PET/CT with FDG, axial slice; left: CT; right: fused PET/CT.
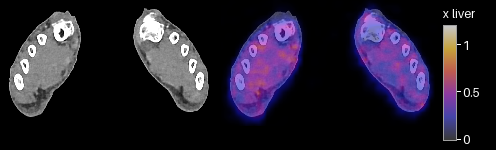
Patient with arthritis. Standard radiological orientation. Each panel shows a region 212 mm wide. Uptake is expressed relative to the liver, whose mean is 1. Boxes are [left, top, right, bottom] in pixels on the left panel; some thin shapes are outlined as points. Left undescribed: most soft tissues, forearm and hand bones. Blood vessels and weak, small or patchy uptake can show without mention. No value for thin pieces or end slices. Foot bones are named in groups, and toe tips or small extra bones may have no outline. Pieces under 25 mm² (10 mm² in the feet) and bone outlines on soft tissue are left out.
The slice passes through the ankles or feet.
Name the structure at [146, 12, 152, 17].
Left toe bones.
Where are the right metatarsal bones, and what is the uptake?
At [53, 18, 72, 42] and [15, 58, 28, 91] and [27, 44, 36, 57] and [37, 32, 46, 45]; mean uptake 0.4 times the liver's.
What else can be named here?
Left metatarsal bones: [141, 18, 163, 42] and outline 182,43 188,46 188,54 195,60 195,70 203,74 201,90 196,88 195,74 190,71 189,57 182,54 and [169, 31, 178, 43]; mean uptake 0.2 times the liver's